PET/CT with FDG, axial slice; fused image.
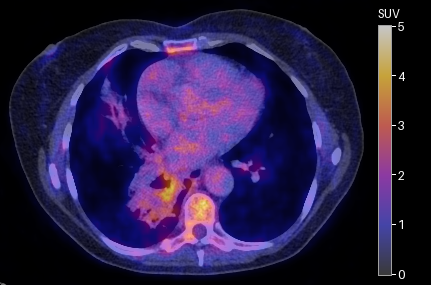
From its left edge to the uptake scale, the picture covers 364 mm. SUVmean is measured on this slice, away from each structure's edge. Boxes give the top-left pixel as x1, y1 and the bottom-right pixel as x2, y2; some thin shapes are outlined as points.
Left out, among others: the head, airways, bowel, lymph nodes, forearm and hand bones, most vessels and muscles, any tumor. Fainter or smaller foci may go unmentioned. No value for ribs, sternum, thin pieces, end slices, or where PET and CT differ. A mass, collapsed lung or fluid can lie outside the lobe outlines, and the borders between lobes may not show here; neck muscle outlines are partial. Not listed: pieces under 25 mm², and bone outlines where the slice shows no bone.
The slice passes through the chest.
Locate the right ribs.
At x1=97 y1=44 x2=125 y2=70 and x1=71 y1=84 x2=82 y2=105 and x1=63 y1=124 x2=71 y2=148 and x1=68 y1=169 x2=77 y2=199 and outline 103,238 121,246 137,249 156,248 164,241 168,239 170,241 166,249 160,248 144,254 128,254 114,250.
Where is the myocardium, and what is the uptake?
Outline 238,75 257,78 264,84 265,105 250,133 232,140 231,135 248,119 254,108 254,91 243,85 220,103 208,102 203,95; SUVmean 1.4.
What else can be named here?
Right deep back muscles: x1=160 y1=246 x2=196 y2=264; SUVmean 0.8
Left upper lobe: outline 232,43 242,44 273,61 304,98 314,156 302,154 309,131 301,125 291,128 284,136 273,136 274,122 266,139 241,143 265,113 268,91 263,80 244,63 228,54 209,51; SUVmean 0.4
Vertebrae (parts of two levels): outline 194,194 207,195 213,201 211,230 230,246 230,250 203,242 201,240 208,234 208,229 200,222 191,228 191,234 196,238 194,242 166,250 169,241 186,230 185,205 and x1=197 y1=249 x2=202 y2=264; SUVmean 3.1
Left ribs: x1=248 y1=44 x2=273 y2=59 and x1=292 y1=77 x2=307 y2=96 and x1=312 y1=123 x2=321 y2=147 and x1=300 y1=181 x2=314 y2=222 and outline 216,223 226,235 236,240 250,243 270,243 270,245 248,250 232,247 216,230
Right middle lobe: x1=71 y1=51 x2=165 y2=190; SUVmean 0.7
Right atrium: x1=137 y1=72 x2=174 y2=136; SUVmean 1.7
Right scapula: x1=49 y1=165 x2=59 y2=187
Left scapula: x1=332 y1=149 x2=340 y2=163
Aorta: x1=205 y1=166 x2=234 y2=196 and x1=175 y1=95 x2=194 y2=114; SUVmean 1.8
Right ventricle: x1=163 y1=55 x2=239 y2=94; SUVmean 1.4
Left atrium: x1=168 y1=120 x2=230 y2=167; SUVmean 1.8
Left lower lobe: x1=220 y1=126 x2=314 y2=240; SUVmean 0.6
Sternum: x1=163 y1=38 x2=197 y2=51
Left deep back muscles: x1=205 y1=248 x2=244 y2=264; SUVmean 1.1
Right lower lobe: outline 71,157 90,169 104,186 125,191 126,198 121,205 130,213 138,210 134,220 146,224 148,231 158,225 167,230 161,221 176,217 173,227 159,240 139,247 111,239 92,222 81,205 and x1=174 y1=191 x2=185 y2=214 and x1=185 y1=180 x2=190 y2=187; SUVmean 0.7
Left ventricle: x1=198 y1=86 x2=254 y2=134; SUVmean 1.8
There is a focus of increased uptake in the chest, right of the midline (peak SUV 4.1 in this picture), at x1=158 y1=173 x2=176 y2=201.